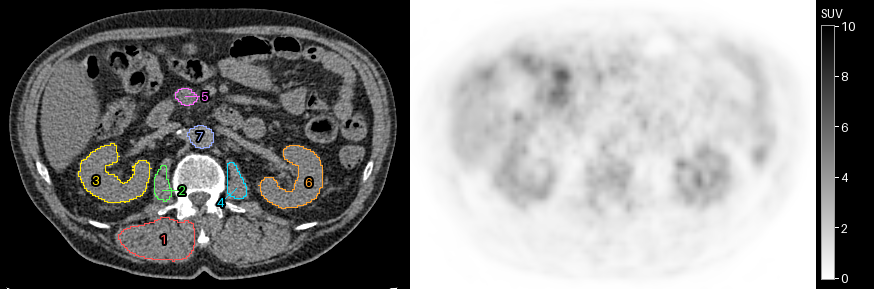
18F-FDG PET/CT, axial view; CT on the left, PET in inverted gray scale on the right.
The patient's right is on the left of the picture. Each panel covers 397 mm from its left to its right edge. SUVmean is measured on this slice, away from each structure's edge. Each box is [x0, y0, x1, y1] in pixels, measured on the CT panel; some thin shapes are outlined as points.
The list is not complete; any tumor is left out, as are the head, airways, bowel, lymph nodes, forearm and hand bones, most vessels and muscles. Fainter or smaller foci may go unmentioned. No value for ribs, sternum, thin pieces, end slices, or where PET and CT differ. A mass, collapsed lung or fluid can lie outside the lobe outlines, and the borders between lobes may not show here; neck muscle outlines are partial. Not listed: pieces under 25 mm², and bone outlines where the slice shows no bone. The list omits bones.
The slice passes through the abdomen.
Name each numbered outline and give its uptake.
1: right deep back muscles, SUVmean 0.7
2: right psoas, SUVmean 0.7
3: right kidney, SUVmean 2.8
4: left psoas, SUVmean 1.0
5: pancreas
6: left kidney, SUVmean 2.8
7: aorta, SUVmean 1.9
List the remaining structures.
Liver: [40, 62, 99, 170]; SUVmean 2.3
Inferior vena cava: [160, 122, 179, 133]
Left deep back muscles: [210, 214, 286, 261]; SUVmean 0.6
Increased uptake in or close to the left kidney lies at [286, 174, 291, 186]; peak SUV 5.0 in this picture.
There is also increased uptake at [139, 67, 160, 105] (peak SUV 6.4 in this picture), outside the named organs. Uptake is also increased at [112, 57, 126, 70] (peak SUV 4.7 in this picture).